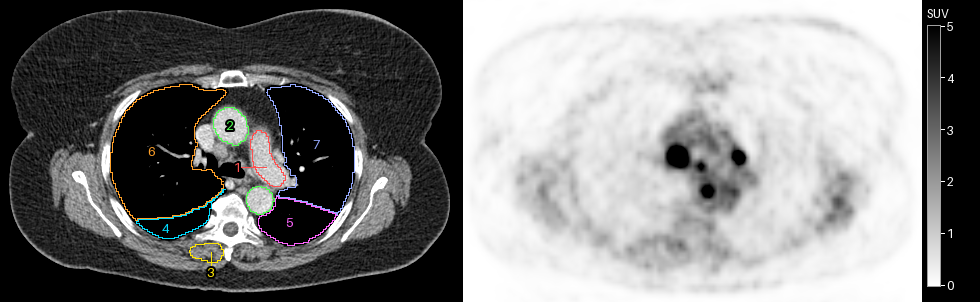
[18F]FDG PET/CT, axial view; left: CT; right: PET, darker meaning more uptake.
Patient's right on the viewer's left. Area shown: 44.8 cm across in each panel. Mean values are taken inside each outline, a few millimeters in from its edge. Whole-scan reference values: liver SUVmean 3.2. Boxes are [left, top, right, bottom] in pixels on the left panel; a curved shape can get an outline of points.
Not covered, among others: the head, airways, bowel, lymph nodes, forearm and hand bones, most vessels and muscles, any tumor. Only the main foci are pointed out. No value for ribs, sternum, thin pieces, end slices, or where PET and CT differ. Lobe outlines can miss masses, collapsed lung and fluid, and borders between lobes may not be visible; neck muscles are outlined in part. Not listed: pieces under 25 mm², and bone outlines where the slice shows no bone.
Thoracic level.
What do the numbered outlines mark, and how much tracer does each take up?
1: pulmonary artery, mean SUV 2.2, below the liver
2: aorta, mean SUV 2.3, below the liver
3: right paraspinal muscles, mean SUV 1.7
4: lower lobe of the right lung, mean SUV 0.8, well below the liver
5: lower lobe of the left lung, mean SUV 0.7, well below the liver
6: upper lobe of the right lung, mean SUV 0.6, well below the liver
7: upper lobe of the left lung, mean SUV 0.5, well below the liver
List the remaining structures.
Left paraspinal muscles: [235, 244, 266, 262]; mean SUV 1.6
Left scapula: outline 381,177 386,179 385,184 373,193 371,204 366,213 347,236 342,239 344,234 367,208 371,189
Right scapula: outline 76,171 83,173 92,201 116,227 119,235 92,205 85,187 75,180 73,173
Sternum: [218, 71, 246, 86]
Vertebrae (parts of two levels): outline 230,195 240,198 246,210 245,228 260,239 260,246 246,240 232,245 217,238 199,240 198,235 216,225 218,210 222,215 244,217 240,209 221,200 and [216, 201, 225, 209] and [226, 247, 231, 255]
Right ribs: [113, 92, 138, 120] and [102, 146, 109, 180] and [112, 201, 140, 235] and [206, 216, 213, 228]
Left ribs: [330, 96, 352, 121] and [355, 150, 362, 177] and [319, 202, 351, 242] and [249, 218, 259, 235]
Focal uptake in the chest, right of the midline, at [203, 144, 225, 167]: peak above the display maximum of SUV 5. There is a focus of increased uptake in the chest, left of the midline, next to the pulmonary artery and the upper lobe of the left lung (peak above the display maximum of SUV 5), at [269, 150, 282, 164]. A focus of increased uptake lies in the chest, near the midline, next to the aorta and the spine, at [238, 184, 250, 197]; peak above the display maximum of SUV 5. Focal uptake in the chest, near the midline, at [234, 163, 241, 170]: peak above the display maximum of SUV 5.